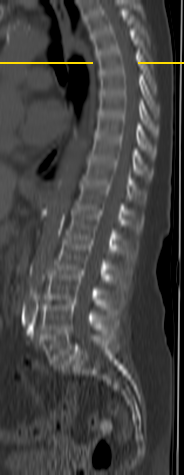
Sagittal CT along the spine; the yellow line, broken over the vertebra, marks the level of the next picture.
Level: T6.
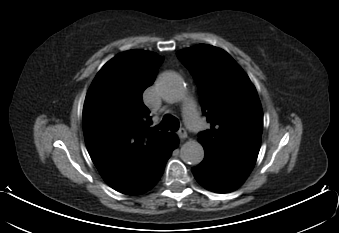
Axial CT, soft-tissue window.
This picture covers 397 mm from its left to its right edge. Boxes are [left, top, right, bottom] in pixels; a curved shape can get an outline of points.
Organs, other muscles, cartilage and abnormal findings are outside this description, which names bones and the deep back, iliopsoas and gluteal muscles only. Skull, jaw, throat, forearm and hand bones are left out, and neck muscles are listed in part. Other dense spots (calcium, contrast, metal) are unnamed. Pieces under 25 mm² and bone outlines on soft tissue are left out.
| Structure | Location |
|---|---|
| part of T5 | [177, 202, 181, 206] |
| T6 | [165, 160, 188, 184] and [161, 189, 191, 200] |
| left rib 4 | [250, 75, 259, 91] |
| left rib 5 | [263, 114, 268, 127] |
| left rib 6 | [257, 145, 265, 164] |
| left rib 7 | outline 191,184 210,193 229,194 236,192 239,194 231,198 211,199 192,188 |
| right rib 3 | [98, 57, 110, 69] |
| right rib 4 | [78, 96, 83, 117] |
| right rib 5 | [82, 148, 91, 167] |
| right rib 6 | [103, 185, 124, 199] |
| sternum | [157, 41, 174, 51] |
| left scapula | [261, 134, 288, 172] |
| right scapula | [54, 140, 92, 181] |
| left paraspinal muscles | [183, 195, 208, 207] |
| right paraspinal muscles | [146, 197, 174, 208] |